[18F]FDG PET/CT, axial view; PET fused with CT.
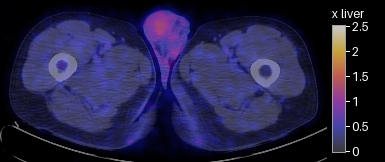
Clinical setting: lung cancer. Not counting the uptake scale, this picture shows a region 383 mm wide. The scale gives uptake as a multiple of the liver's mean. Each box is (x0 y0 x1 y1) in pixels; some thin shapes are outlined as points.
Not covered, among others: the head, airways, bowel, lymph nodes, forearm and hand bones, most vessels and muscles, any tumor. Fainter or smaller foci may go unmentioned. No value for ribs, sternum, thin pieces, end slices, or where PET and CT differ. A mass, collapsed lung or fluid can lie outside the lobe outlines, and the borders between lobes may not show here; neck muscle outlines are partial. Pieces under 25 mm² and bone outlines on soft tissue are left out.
Level of the upper thighs, below the pelvic bones.
Structures:
Left gluteus maximus: (228 96 277 131); mean uptake 0.2 times the liver's
Right gluteus maximus: (51 93 106 130); mean uptake 0.3 times the liver's
Left femur: (251 59 279 86); mean uptake 0.2 times the liver's
Right femur: (48 53 76 81); mean uptake 0.4 times the liver's